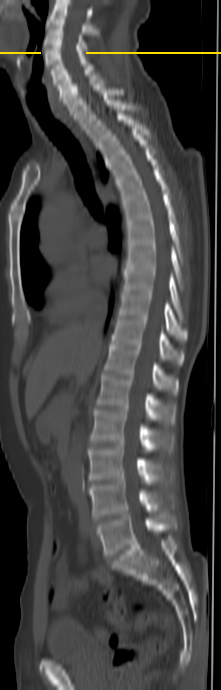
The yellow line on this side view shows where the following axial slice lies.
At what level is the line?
The line crosses the C4 vertebral body.
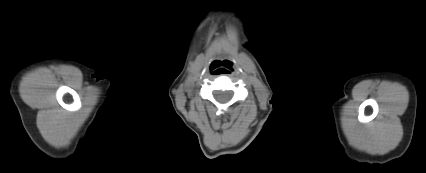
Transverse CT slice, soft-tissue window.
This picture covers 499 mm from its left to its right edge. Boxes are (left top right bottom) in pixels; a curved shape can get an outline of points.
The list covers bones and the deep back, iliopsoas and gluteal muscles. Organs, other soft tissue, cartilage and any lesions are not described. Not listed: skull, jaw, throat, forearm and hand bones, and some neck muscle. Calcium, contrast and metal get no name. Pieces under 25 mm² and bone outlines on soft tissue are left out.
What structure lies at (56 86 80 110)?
Right humerus.
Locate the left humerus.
At (359 99 378 122).
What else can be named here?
C4 vertebra: (201 77 246 114)